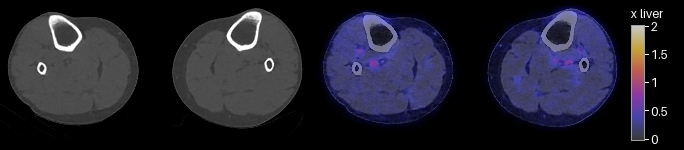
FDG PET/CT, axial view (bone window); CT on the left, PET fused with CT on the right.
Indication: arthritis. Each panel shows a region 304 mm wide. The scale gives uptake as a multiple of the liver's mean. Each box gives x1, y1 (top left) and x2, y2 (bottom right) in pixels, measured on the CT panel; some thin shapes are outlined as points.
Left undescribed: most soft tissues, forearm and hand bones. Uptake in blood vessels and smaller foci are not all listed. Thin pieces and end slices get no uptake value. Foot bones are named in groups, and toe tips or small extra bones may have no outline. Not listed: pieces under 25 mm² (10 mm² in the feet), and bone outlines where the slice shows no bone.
Lower legs.
The left fibula is at x1=264 y1=57 x2=273 y2=72. Right fibula at x1=36 y1=62 x2=46 y2=75. The left tibia is at x1=227 y1=10 x2=261 y2=52, mean uptake 0.1 times the liver's. Right tibia x1=49 y1=14 x2=81 y2=52: mean uptake 0.1 times the liver's.